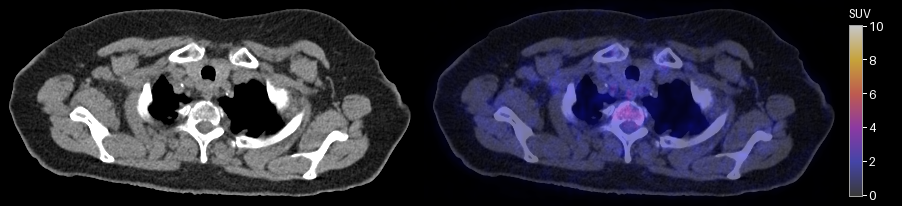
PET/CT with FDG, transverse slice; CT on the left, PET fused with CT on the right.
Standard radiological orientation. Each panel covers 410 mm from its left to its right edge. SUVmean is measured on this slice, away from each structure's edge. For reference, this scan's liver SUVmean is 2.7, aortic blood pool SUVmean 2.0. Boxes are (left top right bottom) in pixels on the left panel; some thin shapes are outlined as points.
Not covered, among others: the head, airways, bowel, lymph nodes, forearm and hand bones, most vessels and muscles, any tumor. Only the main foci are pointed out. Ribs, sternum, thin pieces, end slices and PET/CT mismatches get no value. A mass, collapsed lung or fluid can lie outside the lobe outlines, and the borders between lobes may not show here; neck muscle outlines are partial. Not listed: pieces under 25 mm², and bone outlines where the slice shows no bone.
Level of the thoracic inlet.
The left upper lobe is at (222 81 276 134), SUVmean 0.8, well below the liver. Right upper lobe: (149 77 187 122). The left thyroid lobe is at (208 59 229 84), SUVmean 1.4, below the liver. The right thyroid lobe is at (186 61 207 82). The left deep back muscles are at (209 140 235 162), SUVmean 1.1. Right deep back muscles (169 133 198 159): SUVmean 1.2. Left clavicle, (231 49 258 67), SUVmean 1.4. Right clavicle, (169 44 202 62), SUVmean 1.9. The left scapula is at outline 335,130 346,134 346,139 333,141 317,165 315,176 304,177 311,162 302,154 314,151, SUVmean 1.5. Right scapula outline 78,106 85,108 105,126 108,134 102,144 113,160 102,160 88,125 70,117: SUVmean 1.2. The vertebra is at outline 200,101 212,103 218,110 219,120 216,125 210,120 199,120 193,126 196,131 205,135 214,129 222,130 219,136 205,144 204,162 199,141 185,129 174,129 188,120 191,109, SUVmean 3.1. Right rib at (139 84 152 116) and (180 108 187 114). The left ribs are at (266 84 285 108) and outline 300,113 301,119 295,129 276,142 262,146 242,146 236,143 238,136 256,140 273,137.